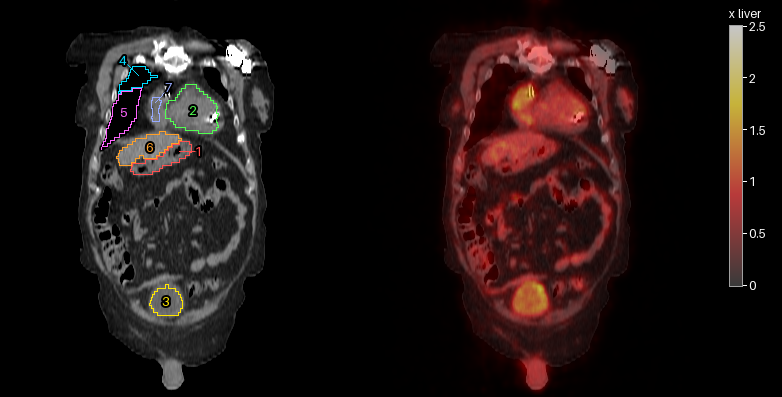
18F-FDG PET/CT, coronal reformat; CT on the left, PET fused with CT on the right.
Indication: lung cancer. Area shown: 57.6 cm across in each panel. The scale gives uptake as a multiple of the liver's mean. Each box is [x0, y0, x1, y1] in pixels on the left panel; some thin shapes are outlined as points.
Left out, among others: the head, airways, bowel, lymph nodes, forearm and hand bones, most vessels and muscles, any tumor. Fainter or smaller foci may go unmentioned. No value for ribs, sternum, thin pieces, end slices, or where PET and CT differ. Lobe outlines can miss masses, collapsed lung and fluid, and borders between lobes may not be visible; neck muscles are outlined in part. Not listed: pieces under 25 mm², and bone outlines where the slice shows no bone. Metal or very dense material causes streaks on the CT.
The plane lies in the front part of the trunk.
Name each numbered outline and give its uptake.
1: stomach with its contents, about 0.8 x liver
2: right ventricle, about 0.8 x liver
3: bladder, up to 1.8 x liver
4: upper lobe of the right lung
5: middle lobe of the right lung, about 0.2 x liver
6: liver, here 0.9 times the whole liver's mean
7: right atrium
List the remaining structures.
Upper lobe of the left lung: [205, 69, 227, 99]
Sternum: [155, 41, 188, 74]
Right ribs: [134, 56, 142, 62] and [121, 72, 127, 77] and [112, 91, 115, 99] and [106, 113, 110, 118] and [100, 128, 105, 137]
Left ribs: [228, 97, 232, 108] and [234, 116, 238, 124] and [239, 134, 243, 140]